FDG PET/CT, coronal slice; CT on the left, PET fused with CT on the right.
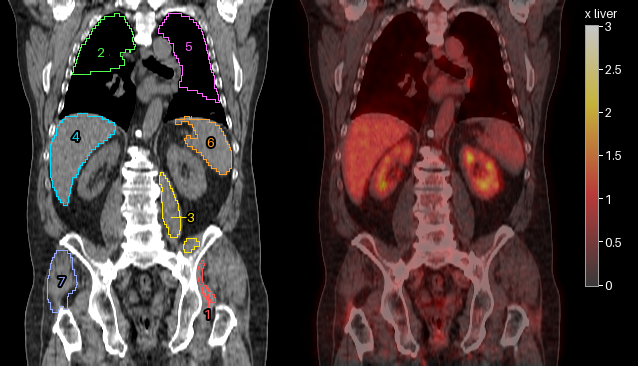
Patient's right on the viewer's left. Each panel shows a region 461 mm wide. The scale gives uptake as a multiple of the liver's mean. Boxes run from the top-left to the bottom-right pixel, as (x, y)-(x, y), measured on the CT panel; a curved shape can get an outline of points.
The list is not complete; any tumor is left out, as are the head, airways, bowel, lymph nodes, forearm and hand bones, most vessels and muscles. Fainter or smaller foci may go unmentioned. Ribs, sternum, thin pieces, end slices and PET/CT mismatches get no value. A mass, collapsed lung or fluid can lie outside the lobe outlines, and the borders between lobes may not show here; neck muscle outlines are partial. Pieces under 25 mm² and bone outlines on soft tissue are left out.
The plane lies in the middle of the trunk.
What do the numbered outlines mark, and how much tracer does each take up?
1: left gluteus minimus
2: right upper lobe, mean uptake 0.2 times the liver's
3: left psoas and iliacus, mean uptake 0.2 times the liver's
4: liver, here 1.1 times the whole liver's mean
5: left upper lobe, mean uptake 0.2 times the liver's
6: spleen, mean uptake 0.6 times the liver's
7: right gluteus medius, mean uptake 0.3 times the liver's
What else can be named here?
Right adrenal gland: (116, 131)-(118, 134)
Left kidney: (167, 144)-(206, 196); mean uptake 1.2 times the liver's
Right kidney: (78, 141)-(119, 199); mean uptake 0.9 times the liver's
Left lower lobe: (164, 88)-(225, 124); mean uptake 0.3 times the liver's
Right lower lobe: (60, 66)-(135, 127); mean uptake 0.4 times the liver's
Aorta: (143, 97)-(162, 137) and (154, 38)-(171, 58); mean uptake 0.6 times the liver's
Pulmonary artery: (162, 59)-(178, 68)
Left gluteus medius: (206, 238)-(244, 302); mean uptake 0.2 times the liver's
Right gluteus minimus: (69, 263)-(91, 309); mean uptake 0.3 times the liver's
Right iliopsoas: (85, 178)-(121, 262); mean uptake 0.2 times the liver's
Left ilium, acetabulum and ischium: outline (210, 225) (215, 225) (216, 228) (219, 228) (221, 234) (202, 253) (196, 263) (196, 287) (201, 297) (201, 309) (191, 322) (192, 334) (190, 340) (183, 349) (177, 349) (176, 352) (173, 352) (168, 344) (172, 340) (178, 324) (179, 303) (183, 290) (176, 274) (180, 253) (182, 257) (192, 257) (193, 253) (196, 253) (202, 246) (203, 235); mean uptake 0.3 times the liver's
Right ilium, acetabulum and ischium: outline (72, 231) (73, 235) (78, 235) (80, 238) (87, 257) (95, 260) (96, 263) (107, 263) (108, 260) (110, 263) (112, 277) (108, 290) (114, 307) (117, 331) (126, 347) (124, 356) (118, 356) (117, 352) (109, 352) (106, 349) (102, 325) (95, 321) (94, 318) (91, 318) (88, 312) (92, 290) (91, 272) (79, 257) (75, 256) (74, 252) (71, 252) (67, 246) (61, 246) (60, 243) (62, 238) (65, 238) (66, 235) (71, 235); mean uptake 0.3 times the liver's
Sacrum: (113, 241)-(178, 274); mean uptake 0.5 times the liver's
Left femur: (209, 303)-(236, 349); mean uptake 0.1 times the liver's
Right femur: (53, 310)-(80, 359); mean uptake 0.2 times the liver's
Left humerus: (221, 0)-(243, 12); mean uptake 0.1 times the liver's
Right humerus: (47, 0)-(71, 12); mean uptake 0.3 times the liver's
Left scapula: (217, 0)-(236, 24) and (233, 56)-(242, 90); mean uptake 0.3 times the liver's
Right scapula: (54, 0)-(73, 21) and (43, 63)-(49, 90)
Vertebrae (parts of 11 levels): (134, 0)-(137, 2) and (119, 0)-(137, 8) and (150, 0)-(166, 8) and (136, 13)-(155, 27) and (138, 28)-(152, 43) and (137, 131)-(139, 134) and (132, 147)-(136, 149) and (129, 150)-(151, 168) and (122, 169)-(125, 171) and (124, 172)-(157, 190) and (121, 191)-(158, 209) and (123, 210)-(157, 230) and (125, 225)-(161, 243); mean uptake 0.5 times the liver's
Right ribs: (115, 3)-(118, 5) and (126, 13)-(132, 18) and (90, 16)-(99, 24) and (81, 31)-(87, 40) and (73, 44)-(78, 52) and (69, 56)-(73, 65) and (66, 69)-(71, 77) and (62, 84)-(67, 93) and (58, 103)-(63, 112) and (49, 125)-(54, 134) and (44, 150)-(48, 159)
Left ribs: (158, 6)-(194, 15) and (199, 22)-(207, 30) and (207, 38)-(212, 46) and (209, 50)-(214, 58) and (212, 63)-(218, 71) and (215, 78)-(221, 87) and (220, 97)-(225, 105) and (226, 116)-(231, 127) and (233, 144)-(237, 152) and (232, 169)-(237, 177)
Increased uptake in or close to the left kidney lies at (177, 156)-(178, 159); peak uptake 2.0 times the liver's mean.